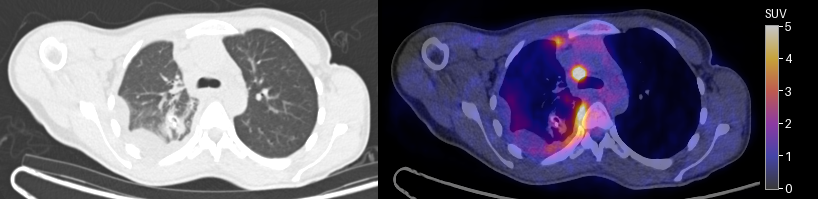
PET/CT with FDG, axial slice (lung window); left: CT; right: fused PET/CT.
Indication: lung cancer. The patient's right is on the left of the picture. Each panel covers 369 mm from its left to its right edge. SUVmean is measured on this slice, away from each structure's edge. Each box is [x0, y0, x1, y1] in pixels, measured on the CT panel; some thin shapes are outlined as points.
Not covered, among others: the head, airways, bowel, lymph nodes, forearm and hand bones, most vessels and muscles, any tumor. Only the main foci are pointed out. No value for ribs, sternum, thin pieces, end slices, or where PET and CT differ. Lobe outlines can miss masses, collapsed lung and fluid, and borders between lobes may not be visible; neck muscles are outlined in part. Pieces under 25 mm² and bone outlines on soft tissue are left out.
The slice passes through the chest.
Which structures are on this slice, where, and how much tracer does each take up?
Outlined structures:
Left lower lobe: [234, 111, 311, 158]; SUVmean 0.4
Right lower lobe: [157, 120, 191, 144] and [127, 122, 137, 132]
Left upper lobe: [223, 29, 317, 130]; SUVmean 0.3
Right upper lobe: [118, 40, 197, 136] and [168, 126, 176, 133]; SUVmean 1.0
Aorta: [198, 40, 226, 70] and [224, 88, 246, 113]; SUVmean 1.2
Left deep back muscles: [221, 151, 245, 170]; SUVmean 0.4
Right deep back muscles: [183, 151, 213, 167]; SUVmean 0.8
Right humerus: [40, 37, 66, 69]; SUVmean 0.5
Left scapula: [294, 124, 346, 180]
Right scapula: outline 81,101 92,105 107,142 122,159 129,162 130,166 124,165 116,157 97,126 85,116 80,107
Sternum: [186, 20, 235, 37]
Vertebrae (parts of two levels): [199, 102, 230, 129] and [199, 134, 214, 147] and [218, 134, 244, 156] and [208, 147, 220, 160] and [188, 148, 200, 158]; SUVmean 2.0
Right ribs: [123, 42, 140, 65] and [109, 96, 112, 108] and [112, 120, 119, 135] and outline 197,127 200,130 200,136 184,157 167,164 159,164 160,161 186,145 195,134 and [127, 145, 139, 158]
Left ribs: [272, 29, 293, 47] and [315, 79, 320, 93] and [318, 108, 323, 124] and outline 231,126 237,138 253,153 265,159 285,159 289,164 281,169 275,168 246,155 230,137 228,130 and [306, 134, 316, 150]
Focal uptake in the chest, right of the midline, next to the aorta, at [188, 64, 205, 82]: peak above SUV 5, the top of the scale. A focus of increased uptake lies in the chest, right of the midline, next to the right upper lobe and a right rib, at [179, 100, 207, 146]; peak above SUV 5, the top of the scale. A focus of increased uptake lies in the chest, right of the midline, next to the right upper lobe, at [169, 36, 182, 47]; peak SUV 4.2 in this picture. There is a focus of increased uptake in the chest, right of the midline, next to the right lower lobe and a right rib (peak SUV 2.6 in this picture), at [166, 146, 173, 150].